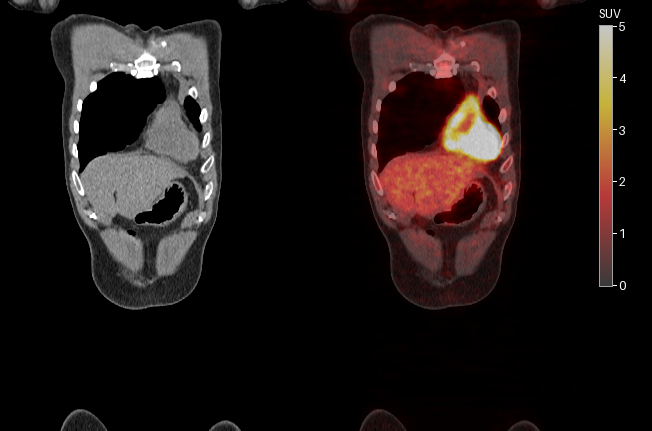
PET/CT with FDG, coronal view; left: CT; right: fused PET/CT.
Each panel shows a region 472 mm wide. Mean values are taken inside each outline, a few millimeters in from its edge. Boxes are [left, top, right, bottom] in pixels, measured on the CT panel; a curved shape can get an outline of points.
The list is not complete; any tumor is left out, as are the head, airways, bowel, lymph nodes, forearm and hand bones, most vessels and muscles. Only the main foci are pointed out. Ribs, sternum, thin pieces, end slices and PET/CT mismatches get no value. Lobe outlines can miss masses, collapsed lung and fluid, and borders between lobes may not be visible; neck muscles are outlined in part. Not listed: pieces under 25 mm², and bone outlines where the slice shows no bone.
The plane lies in the front part of the trunk.
Liver [80, 154, 184, 218]: mean SUV 1.9. The lower lobe of the right lung is at [79, 159, 89, 168]. Middle lobe of the right lung, [77, 105, 153, 158], mean SUV 0.3. The upper lobe of the left lung is at [183, 96, 201, 130]. The upper lobe of the right lung is at [82, 73, 164, 110], mean SUV 0.3. Stomach with its contents, [132, 180, 186, 226], mean SUV 0.7. The heart muscle is at [180, 131, 198, 158], peak above the display maximum of SUV 5. Right ventricle [145, 101, 186, 160]: mean SUV 4.8. Sternum: [134, 52, 156, 78]. Right ribs at [90, 82, 94, 91] and [77, 99, 80, 110] and [74, 120, 78, 132] and [72, 144, 76, 156] and [72, 171, 81, 192]. The left ribs are at [173, 62, 179, 70] and [190, 88, 196, 98] and [201, 109, 207, 121] and [203, 133, 209, 145] and [202, 156, 212, 170] and [206, 182, 212, 196].